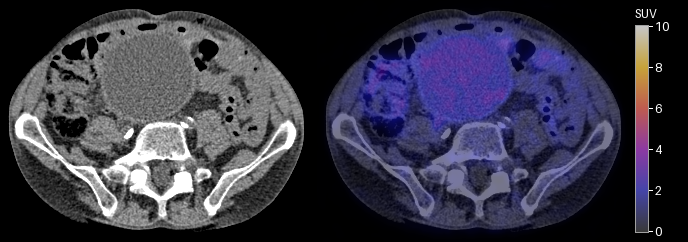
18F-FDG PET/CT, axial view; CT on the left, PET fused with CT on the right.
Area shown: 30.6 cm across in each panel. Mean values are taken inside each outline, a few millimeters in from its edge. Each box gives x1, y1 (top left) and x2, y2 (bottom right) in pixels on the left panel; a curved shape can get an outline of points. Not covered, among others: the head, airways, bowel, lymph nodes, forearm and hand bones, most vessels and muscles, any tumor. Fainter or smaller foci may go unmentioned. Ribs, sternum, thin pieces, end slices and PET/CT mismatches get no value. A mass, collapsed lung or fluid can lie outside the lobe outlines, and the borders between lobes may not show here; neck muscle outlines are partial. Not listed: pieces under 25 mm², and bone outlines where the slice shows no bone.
The slice passes through the pelvis.
On this slice:
Left iliac artery: x1=181 y1=116 x2=195 y2=128
Right iliac artery: x1=122 y1=126 x2=132 y2=137
Left paraspinal muscles: x1=169 y1=196 x2=203 y2=225; mean SUV 0.6
Right paraspinal muscles: x1=119 y1=193 x2=154 y2=225; mean SUV 0.5
Right gluteus maximus: x1=79 y1=192 x2=94 y2=206
Left gluteus medius: outline 276,153 277,162 258,182 231,197 227,195 236,181; mean SUV 0.8
Right gluteus medius: x1=27 y1=144 x2=58 y2=168 and x1=78 y1=183 x2=92 y2=197
Left psoas muscle: x1=196 y1=112 x2=228 y2=154; mean SUV 0.9
Left iliacus muscle: x1=224 y1=150 x2=257 y2=168; mean SUV 0.7
Right psoas muscle: x1=82 y1=118 x2=118 y2=151; mean SUV 0.9
Right iliacus muscle: x1=56 y1=146 x2=89 y2=162
Left iliac bone: outline 287,119 295,129 291,146 270,155 236,179 224,193 214,214 209,215 204,201 221,176 252,163 269,145 279,124; mean SUV 0.7
Right iliac bone: outline 24,112 37,118 44,137 65,159 75,166 91,166 95,170 101,183 117,200 112,215 102,212 92,187 81,177 44,149 18,137 15,124; mean SUV 0.7
Sacrum: x1=102 y1=166 x2=144 y2=183 and x1=195 y1=169 x2=209 y2=182 and x1=181 y1=172 x2=191 y2=180; mean SUV 0.7
Vertebra: x1=116 y1=123 x2=189 y2=165 and outline 139,181 144,181 144,186 158,196 163,196 172,189 176,181 188,187 188,191 176,192 165,200 164,215 159,215 159,203 154,197 132,191 132,187; mean SUV 1.0